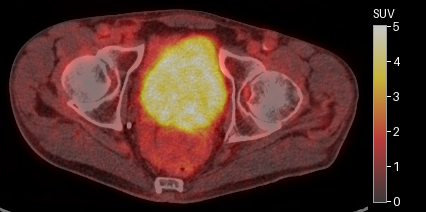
18F-FDG PET/CT, axial view; fused image.
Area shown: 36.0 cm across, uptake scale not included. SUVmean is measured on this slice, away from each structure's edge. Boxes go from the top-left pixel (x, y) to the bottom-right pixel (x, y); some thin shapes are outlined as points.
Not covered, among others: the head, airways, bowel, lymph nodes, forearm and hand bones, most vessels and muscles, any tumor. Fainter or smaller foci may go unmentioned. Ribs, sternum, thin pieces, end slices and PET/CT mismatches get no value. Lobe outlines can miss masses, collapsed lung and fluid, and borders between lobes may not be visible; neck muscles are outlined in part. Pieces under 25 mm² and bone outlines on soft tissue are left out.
Pelvis.
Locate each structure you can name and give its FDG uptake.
Outlined structures:
- Bladder: (143, 34) to (226, 121); peak above the display maximum of SUV 5
- Left femoral artery: (262, 39) to (275, 50)
- Right femoral artery: (97, 23) to (108, 35)
- Left femoral vein: (246, 40) to (261, 53)
- Right external iliac or femoral vein: (109, 30) to (121, 41)
- Left gluteus maximus: outline (313, 134) (321, 134) (327, 140) (324, 150) (316, 158) (218, 186) (202, 184) (208, 174) (237, 157); mean SUV 0.6
- Right gluteus maximus: outline (37, 125) (61, 125) (84, 131) (100, 145) (135, 165) (145, 183) (134, 183) (124, 176) (52, 152) (35, 135); mean SUV 0.7
- Left gluteus medius: (314, 130) to (324, 133)
- Right gluteus medius: (14, 57) to (50, 122); mean SUV 0.8
- Left gluteus minimus: outline (316, 76) (321, 77) (321, 96) (315, 112) (302, 121) (302, 117) (308, 112) (313, 102) (314, 77)
- Right gluteus minimus: outline (45, 59) (48, 86) (70, 108) (71, 115) (52, 109) (40, 98) (37, 76); mean SUV 0.9
- Left iliopsoas muscle: (268, 47) to (298, 67); mean SUV 0.9
- Right iliopsoas muscle: (62, 25) to (99, 47); mean SUV 0.8
- Left iliac bone, acetabulum and superior pubic ramus: (219, 48) to (279, 142); mean SUV 0.9
- Right iliac bone, acetabulum and superior pubic ramus: (72, 43) to (144, 130); mean SUV 0.8
- Coccyx or lowest sacrum: (154, 177) to (182, 192)
- Left femur: (247, 70) to (302, 122); mean SUV 0.6
- Right femur: (61, 54) to (110, 102); mean SUV 0.5